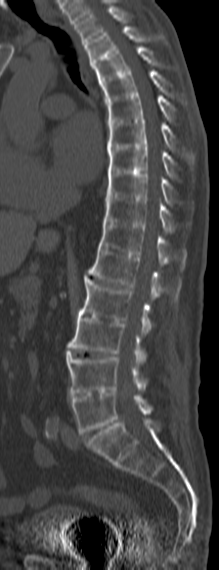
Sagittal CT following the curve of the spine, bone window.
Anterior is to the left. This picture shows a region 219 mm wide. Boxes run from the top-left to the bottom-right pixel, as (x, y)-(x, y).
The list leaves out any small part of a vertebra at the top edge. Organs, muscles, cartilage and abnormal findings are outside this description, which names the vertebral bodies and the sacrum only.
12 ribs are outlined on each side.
Numbering runs down from C1 and counts 12 vertebrae as thoracic, with or without ribs. That leaves four lumbar vertebrae above the sacrum. Such a spine can be numbered in other ways too.
T1: (66, 0)-(86, 20) (only partly shown). T2: (76, 18)-(100, 40). The T3 vertebra is at (85, 36)-(112, 61). The T4 vertebra is at (95, 54)-(125, 79). T5: (102, 74)-(136, 95). T6: (107, 96)-(142, 116). T7 at (108, 117)-(145, 143). T8 at (108, 144)-(147, 171). The T9 vertebra is at (107, 174)-(147, 197). T10: (106, 198)-(145, 224). The T11 vertebra is at (101, 225)-(144, 255). The T12 vertebra is at (92, 254)-(140, 286). The L1 vertebra is at (82, 281)-(130, 317). The L2 vertebra is at (70, 318)-(122, 350). L3: (67, 357)-(117, 392). The L4 vertebra is at (72, 392)-(114, 430). The sacrum and coccyx are at (87, 420)-(197, 560).